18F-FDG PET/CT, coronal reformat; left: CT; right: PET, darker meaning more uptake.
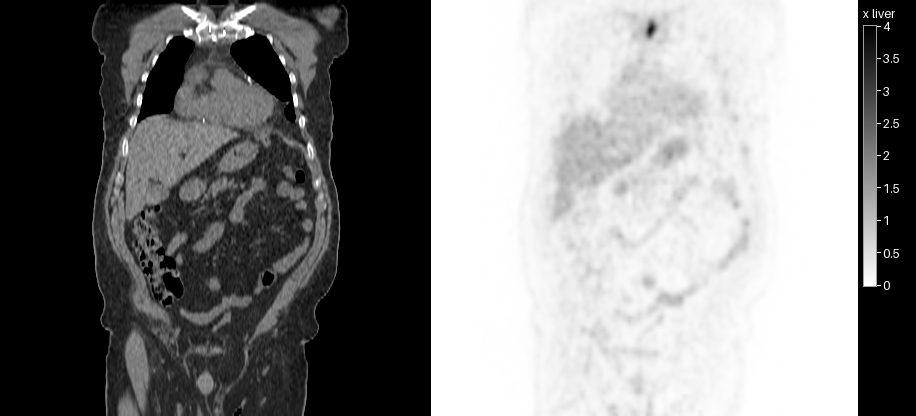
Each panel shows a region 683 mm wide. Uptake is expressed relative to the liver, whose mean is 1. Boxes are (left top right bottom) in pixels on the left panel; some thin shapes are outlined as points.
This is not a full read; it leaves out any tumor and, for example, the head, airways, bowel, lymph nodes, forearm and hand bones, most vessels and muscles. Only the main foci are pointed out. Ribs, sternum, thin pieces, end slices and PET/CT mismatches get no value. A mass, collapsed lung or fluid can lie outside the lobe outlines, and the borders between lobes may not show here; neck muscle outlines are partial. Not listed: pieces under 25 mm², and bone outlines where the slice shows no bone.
The plane lies in the front part of the trunk.
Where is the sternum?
At (196 19 237 40).
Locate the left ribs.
At (267 34 271 43) and (279 56 284 65) and (290 72 294 83) and (293 94 297 105) and (299 116 304 127) and (307 144 312 155).
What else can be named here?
Left clavicle: outline 249,6 253,6 252,12 249,12 248,15 243,15 242,18 238,19 236,24 234,21 231,21 231,16 235,16 236,13 242,13 243,9 248,9
Right clavicle: (184 9 206 24)
Right upper lobe: (148 38 191 83); mean uptake 0.2 times the liver's
Left ventricle: (240 91 268 118); mean uptake 0.9 times the liver's
Right middle lobe: (140 81 177 118); mean uptake 0.3 times the liver's
Gallbladder: (145 185 168 205); mean uptake 0.6 times the liver's
Right ribs: (167 34 172 43) and (153 56 157 65) and (142 72 147 80) and (137 94 141 105) and (130 116 136 127) and (123 141 127 155)
Pancreas: (205 178 237 199); mean uptake 0.6 times the liver's
Liver: (126 116 237 218); mean uptake on this slice 1.0 times the whole liver's mean
Right atrium: (174 78 199 118); mean uptake 0.8 times the liver's
Stomach: (218 141 257 171) and (192 178 205 196); mean uptake 1.1 times the liver's
Myocardium: (225 84 274 124); mean uptake 0.8 times the liver's
Right ventricle: (197 72 242 124); mean uptake 0.7 times the liver's
Left upper lobe: (232 38 289 99) and (286 106 294 118); mean uptake 0.2 times the liver's
Focal uptake at the edge of the sternum, at (215 19 224 37): peak uptake 3.7 times the liver's mean.